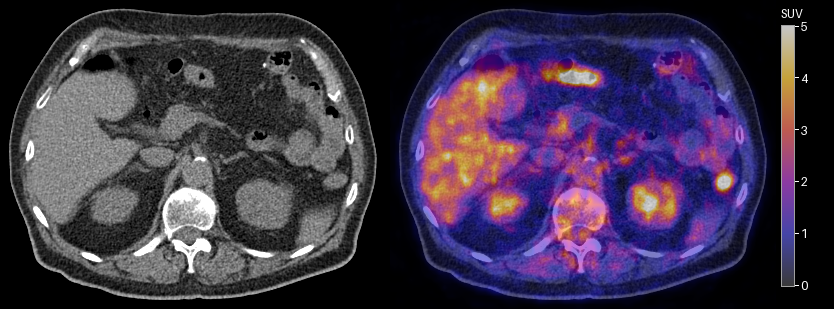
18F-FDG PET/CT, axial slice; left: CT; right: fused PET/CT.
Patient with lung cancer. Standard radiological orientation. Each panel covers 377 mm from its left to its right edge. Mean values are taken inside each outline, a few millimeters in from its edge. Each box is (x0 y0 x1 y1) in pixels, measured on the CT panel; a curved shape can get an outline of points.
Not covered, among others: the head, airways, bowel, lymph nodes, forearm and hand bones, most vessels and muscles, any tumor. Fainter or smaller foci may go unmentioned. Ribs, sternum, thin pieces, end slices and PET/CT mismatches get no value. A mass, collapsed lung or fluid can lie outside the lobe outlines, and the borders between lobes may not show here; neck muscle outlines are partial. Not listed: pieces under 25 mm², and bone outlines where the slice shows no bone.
The slice passes through the abdomen.
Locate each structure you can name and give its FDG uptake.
[{"structure": "left adrenal", "location": "(222 152 243 162)"}, {"structure": "right adrenal", "location": "(135 163 149 171)"}, {"structure": "left kidney", "location": "(236 179 292 228)", "uptake": "mean SUV 3.4"}, {"structure": "right kidney", "location": "(91 185 138 224)", "uptake": "mean SUV 3.3"}, {"structure": "liver", "location": "(31 71 138 222)", "uptake": "mean SUV 3.0 outside the focus"}, {"structure": "pancreas", "location": "(161 103 192 139)", "uptake": "mean SUV 2.2"}, {"structure": "spleen", "location": "(298 209 331 242)", "uptake": "mean SUV 1.7"}, {"structure": "aorta", "location": "(182 159 212 185)", "uptake": "mean SUV 2.2"}, {"structure": "IVC", "location": "(141 146 172 165)", "uptake": "mean SUV 1.6"}, {"structure": "portal or splenic vein", "location": "(182 111 215 128) and (159 126 177 136) and (145 129 154 135)"}, {"structure": "left paraspinal muscles", "location": "(196 248 264 281)", "uptake": "mean SUV 1.3"}, {"structure": "right paraspinal muscles", "location": "(121 253 183 279)", "uptake": "mean SUV 1.6"}, {"structure": "vertebrae (parts of two levels)", "location": "(162 188 215 236) and outline 198,239 203,240 207,250 198,250 195,253 192,259 194,272 188,272 187,256 181,250 176,250 175,240 190,246 194,245 and (201 239 209 250)", "uptake": "mean SUV 2.5"}, {"structure": "right ribs", "location": "(38 86 50 107) and (27 140 33 159) and (33 206 47 225) and (133 238 160 255) and (81 253 100 261)"}, {"structure": "left ribs", "location": "(328 91 338 99) and (345 125 352 142) and (347 183 357 204) and (292 245 314 256) and (248 249 272 256)"}]
Increased uptake in or close to the left kidney lies at (252 195 266 212); peak above the display maximum of SUV 5. Increased uptake in or close to the right kidney lies at (103 206 108 211); SUV up to 4.8 here.
A focus of increased uptake lies in the liver, at (88 81 96 92); peak above the display maximum of SUV 5.
There is increased uptake outside the named organs at (169 70 185 83) and (328 175 340 189) (brightest of these: peak above the display maximum of SUV 5).